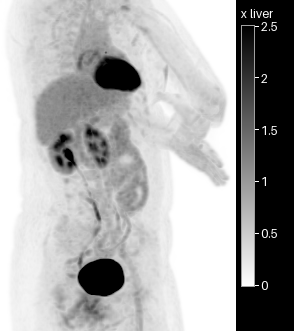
MIP of an FDG PET scan, seen from 60° right of the front (right anterior oblique), shoulders to thighs, in inverted gray scale.
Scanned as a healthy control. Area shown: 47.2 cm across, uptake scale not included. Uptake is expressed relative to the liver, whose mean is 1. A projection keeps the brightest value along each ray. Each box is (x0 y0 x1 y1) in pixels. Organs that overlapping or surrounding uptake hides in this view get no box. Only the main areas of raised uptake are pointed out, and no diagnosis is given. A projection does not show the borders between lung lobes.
Heart (75 48 143 94): peak above 2.5 times the liver's mean, the top of the scale. The liver is at (33 74 135 150), projected value about 1.1 x the liver's mean. Left kidney (79 120 113 171): peak above 2.5 times the liver's mean, the top of the scale. The right kidney is at (46 127 83 177), peak above 2.5 times the liver's mean, the top of the scale. The urinary bladder is at (77 258 125 297), peak above 2.5 times the liver's mean, the top of the scale.
There is also increased uptake at (104 258 123 271) on this projection (peak above 2.5 times the liver's mean, the top of the scale).